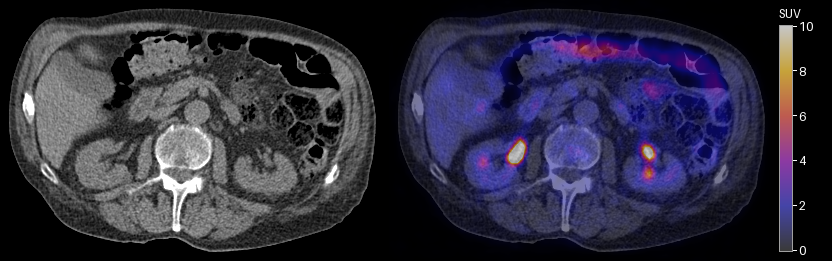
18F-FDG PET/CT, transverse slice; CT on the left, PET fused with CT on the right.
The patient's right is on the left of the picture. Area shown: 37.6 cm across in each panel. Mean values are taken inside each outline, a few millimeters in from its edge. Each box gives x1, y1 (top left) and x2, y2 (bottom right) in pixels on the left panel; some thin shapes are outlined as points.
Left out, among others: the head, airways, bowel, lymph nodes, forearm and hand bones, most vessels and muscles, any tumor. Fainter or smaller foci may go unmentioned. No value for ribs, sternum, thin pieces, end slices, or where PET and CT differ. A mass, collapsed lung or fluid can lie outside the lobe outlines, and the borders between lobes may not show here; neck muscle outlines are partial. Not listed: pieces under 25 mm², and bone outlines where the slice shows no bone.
Abdomen.
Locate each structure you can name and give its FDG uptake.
Outlined structures:
- Gallbladder: x1=54 y1=54 x2=112 y2=97; SUVmean 1.3
- Left kidney: x1=234 y1=152 x2=296 y2=191; SUVmean 2.0
- Right kidney: x1=76 y1=140 x2=129 y2=188; SUVmean 2.1
- Liver: x1=36 y1=58 x2=101 y2=166 and x1=80 y1=46 x2=96 y2=59 and x1=60 y1=52 x2=73 y2=59; SUVmean 1.4
- Pancreas: x1=154 y1=77 x2=198 y2=103; SUVmean 1.4
- Aorta: x1=183 y1=100 x2=209 y2=123; SUVmean 1.3
- Inferior vena cava: x1=150 y1=106 x2=172 y2=119
- Left deep back muscles: x1=185 y1=194 x2=247 y2=236; SUVmean 0.7
- Right deep back muscles: x1=103 y1=192 x2=170 y2=230; SUVmean 0.6
- Left psoas: x1=214 y1=144 x2=225 y2=182
- Right psoas: x1=137 y1=140 x2=150 y2=174; SUVmean 0.4
- Vertebrae (parts of two levels): x1=154 y1=126 x2=212 y2=168 and outline 162,175 179,184 195,180 195,191 186,194 179,207 179,230 173,230 173,191 165,188 162,177 148,182 and x1=194 y1=178 x2=201 y2=190; SUVmean 1.6
- Right ribs: x1=23 y1=92 x2=33 y2=119 and x1=40 y1=163 x2=56 y2=182
- Left rib: x1=327 y1=169 x2=338 y2=182
Increased uptake in or close to the left kidney lies at x1=251 y1=143 x2=266 y2=163 and x1=254 y1=165 x2=264 y2=179; brightest of these: peak above SUV 10, the top of the scale. On PET there is increased uptake at x1=91 y1=158 x2=96 y2=165 and x1=117 y1=137 x2=137 y2=166, in or next to the right kidney (highest among them: peak above SUV 10, the top of the scale).
There is increased uptake outside the named organs at x1=182 y1=42 x2=229 y2=57 and x1=169 y1=45 x2=175 y2=49 (brightest of these: peak SUV 5.8 in this picture).